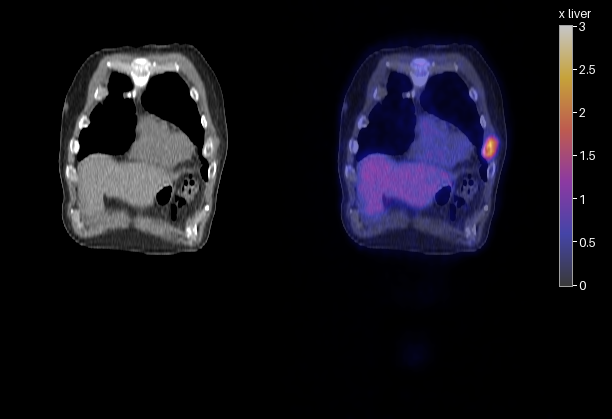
FDG PET/CT, coronal view; CT on the left, PET fused with CT on the right.
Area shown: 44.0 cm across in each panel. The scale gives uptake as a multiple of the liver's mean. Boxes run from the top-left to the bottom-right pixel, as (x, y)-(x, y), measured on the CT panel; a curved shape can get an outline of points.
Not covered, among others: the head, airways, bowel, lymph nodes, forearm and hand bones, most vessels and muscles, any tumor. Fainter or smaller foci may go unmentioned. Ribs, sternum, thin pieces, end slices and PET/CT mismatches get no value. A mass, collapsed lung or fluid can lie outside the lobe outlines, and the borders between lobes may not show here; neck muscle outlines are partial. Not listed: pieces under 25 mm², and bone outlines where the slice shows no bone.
The plane lies in the front part of the trunk.
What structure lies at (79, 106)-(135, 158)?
Right middle lobe, mean uptake 0.2 times the liver's.
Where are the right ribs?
At (80, 119)-(82, 127) and (70, 141)-(78, 152).
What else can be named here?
Myocardium: (170, 131)-(193, 162)
Right ventricle: (132, 119)-(177, 165); mean uptake 0.6 times the liver's
Right upper lobe: (106, 75)-(134, 112)
Left upper lobe: (143, 75)-(202, 149) and (201, 159)-(206, 177); mean uptake 0.2 times the liver's
Stomach: (155, 184)-(174, 202); mean uptake 0.4 times the liver's
Sternum: (130, 59)-(151, 96)
Liver: (78, 153)-(171, 215); here 0.9 times the whole liver's mean
Left ribs: (190, 88)-(197, 99) and (201, 116)-(205, 127) and (203, 144)-(212, 152) and (208, 163)-(215, 177)
Left ventricle: (177, 141)-(188, 155)
Focal uptake in the chest, left of the midline, next to a left rib, at (205, 138)-(217, 158): peak uptake 2.3 times the liver's mean.